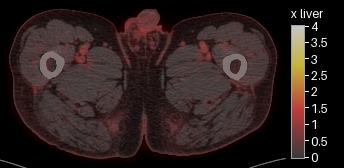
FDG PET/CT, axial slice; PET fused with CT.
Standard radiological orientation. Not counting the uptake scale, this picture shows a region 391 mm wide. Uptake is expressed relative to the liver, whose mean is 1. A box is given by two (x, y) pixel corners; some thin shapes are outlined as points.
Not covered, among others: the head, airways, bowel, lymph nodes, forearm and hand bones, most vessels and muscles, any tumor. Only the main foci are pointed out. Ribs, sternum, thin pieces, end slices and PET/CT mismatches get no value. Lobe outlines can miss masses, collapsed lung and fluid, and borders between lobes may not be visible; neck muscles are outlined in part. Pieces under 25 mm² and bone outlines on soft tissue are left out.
Upper thighs.
Outlined structures:
- Left gluteus maximus: (179, 95)-(250, 143); mean uptake 0.2 times the liver's
- Right gluteus maximus: (37, 96)-(108, 147); mean uptake 0.2 times the liver's
- Left femur: (223, 53)-(246, 79); mean uptake 0.2 times the liver's
- Right femur: (40, 51)-(64, 78); mean uptake 0.2 times the liver's